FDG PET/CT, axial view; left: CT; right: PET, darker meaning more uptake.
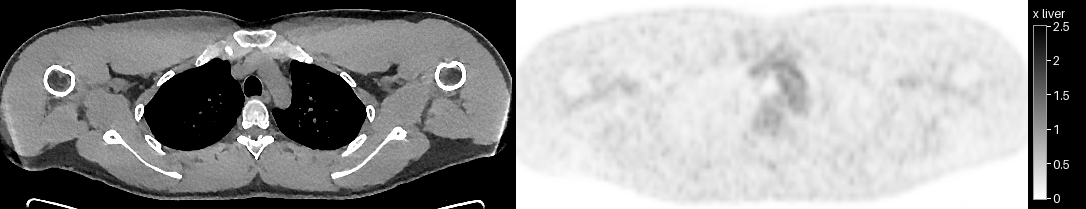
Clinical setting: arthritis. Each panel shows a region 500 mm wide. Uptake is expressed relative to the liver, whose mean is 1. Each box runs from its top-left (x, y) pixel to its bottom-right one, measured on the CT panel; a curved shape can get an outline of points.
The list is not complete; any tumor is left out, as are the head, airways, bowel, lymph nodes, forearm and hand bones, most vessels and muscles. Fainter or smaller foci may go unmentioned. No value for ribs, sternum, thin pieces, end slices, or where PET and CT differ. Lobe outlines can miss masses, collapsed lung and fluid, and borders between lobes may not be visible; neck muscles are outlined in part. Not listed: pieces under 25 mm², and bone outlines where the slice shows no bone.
Thoracic level.
Left upper lobe, (273, 60) to (366, 150), mean uptake 0.2 times the liver's. Right upper lobe, (143, 57) to (243, 151), mean uptake 0.2 times the liver's. Aorta: (262, 68) to (291, 108). Left deep back muscles (261, 146) to (293, 175): mean uptake 0.3 times the liver's. Right deep back muscles (218, 144) to (251, 178): mean uptake 0.3 times the liver's. Right clavicle at (227, 46) to (232, 53). Left humerus, (436, 61) to (466, 90), mean uptake 0.2 times the liver's. Right humerus (43, 65) to (74, 96): mean uptake 0.2 times the liver's. The left scapula is at outline (398, 127) (406, 134) (400, 142) (385, 143) (360, 168) (346, 176) (337, 179) (333, 177) (336, 172) (346, 172) (363, 163). Right scapula at outline (110, 131) (119, 135) (126, 145) (150, 166) (164, 172) (175, 172) (180, 177) (176, 179) (150, 168) (125, 146) (110, 146) (104, 139) (104, 135). Sternum: (231, 30) to (277, 49). The vertebra is at (241, 101) to (271, 128) and (238, 137) to (272, 160), mean uptake 0.7 times the liver's. The right ribs are at (195, 48) to (213, 66) and (157, 72) to (173, 85) and (135, 106) to (143, 120) and (146, 135) to (165, 154). The left ribs are at (291, 47) to (313, 63) and (341, 72) to (356, 86) and (366, 106) to (373, 121) and (341, 135) to (365, 155).